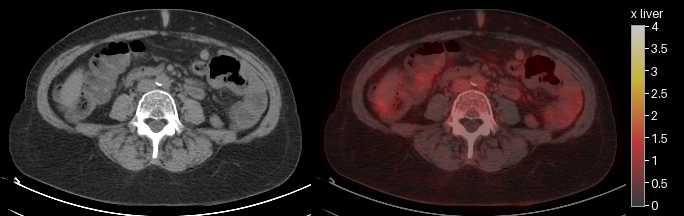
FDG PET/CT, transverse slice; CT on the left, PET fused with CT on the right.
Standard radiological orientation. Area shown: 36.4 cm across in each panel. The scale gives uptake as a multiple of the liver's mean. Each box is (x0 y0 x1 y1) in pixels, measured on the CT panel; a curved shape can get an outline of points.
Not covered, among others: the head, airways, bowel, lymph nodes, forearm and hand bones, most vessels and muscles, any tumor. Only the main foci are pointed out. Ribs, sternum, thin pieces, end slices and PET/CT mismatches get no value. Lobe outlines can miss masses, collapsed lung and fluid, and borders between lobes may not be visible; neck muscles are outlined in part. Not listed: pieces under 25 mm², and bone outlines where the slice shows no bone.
Abdomen.
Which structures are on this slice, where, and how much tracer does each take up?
Anatomy and uptake:
- Liver: (61 68 83 94)
- Aorta: (157 75 169 85)
- Left common iliac artery: (164 81 169 87)
- Inferior vena cava: (137 78 154 91)
- Left deep back muscles: (161 134 209 171); mean uptake 0.3 times the liver's
- Right deep back muscles: (100 131 150 168); mean uptake 0.3 times the liver's
- Left psoas: (182 98 202 123); mean uptake 0.2 times the liver's
- Right psoas: (110 94 133 119); mean uptake 0.4 times the liver's
- Vertebra: (130 90 182 157); mean uptake 0.7 times the liver's